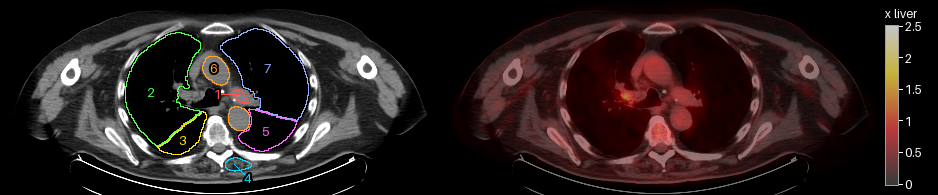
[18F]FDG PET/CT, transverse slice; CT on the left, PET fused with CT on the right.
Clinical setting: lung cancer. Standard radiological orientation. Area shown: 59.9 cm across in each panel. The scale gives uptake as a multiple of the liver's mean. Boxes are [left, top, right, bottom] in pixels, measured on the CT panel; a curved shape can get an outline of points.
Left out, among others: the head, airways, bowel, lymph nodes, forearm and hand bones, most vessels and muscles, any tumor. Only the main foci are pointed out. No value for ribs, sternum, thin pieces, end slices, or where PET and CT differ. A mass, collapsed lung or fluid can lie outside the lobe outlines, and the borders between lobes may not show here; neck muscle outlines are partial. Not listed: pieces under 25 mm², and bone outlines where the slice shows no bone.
Thoracic level.
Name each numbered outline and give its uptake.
1: pulmonary artery
2: right upper lobe, mean uptake 0.2 times the liver's
3: right lower lobe, mean uptake 0.2 times the liver's
4: left deep back muscles, mean uptake 0.2 times the liver's
5: left lower lobe, mean uptake 0.2 times the liver's
6: aorta, mean uptake 0.7 times the liver's
7: left upper lobe, mean uptake 0.2 times the liver's
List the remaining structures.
Right deep back muscles: [191, 159, 217, 172]; mean uptake 0.3 times the liver's
Left humerus: [357, 55, 375, 77]; mean uptake 0.3 times the liver's
Right humerus: [61, 59, 80, 84]; mean uptake 0.3 times the liver's
Left scapula: outline 325,121 329,123 327,131 316,139 304,154 297,157 309,145 319,125
Right scapula: outline 106,127 112,127 116,131 137,163 134,163 129,158 120,145 108,137 105,131
Sternum: [202, 22, 232, 34]
Vertebrae (parts of two levels): [205, 121, 229, 145] and [207, 152, 231, 166] and [208, 152, 214, 155]; mean uptake 0.9 times the liver's
Right ribs: [155, 24, 180, 40] and [125, 51, 137, 67] and [118, 82, 123, 97] and [119, 109, 127, 125] and [132, 135, 150, 154] and [169, 154, 196, 164]
Left ribs: [264, 26, 285, 42] and [298, 52, 309, 65] and [310, 76, 316, 88] and [308, 99, 316, 114] and [294, 124, 307, 141] and outline 231,142 236,148 243,151 256,154 279,155 269,159 246,158 230,147